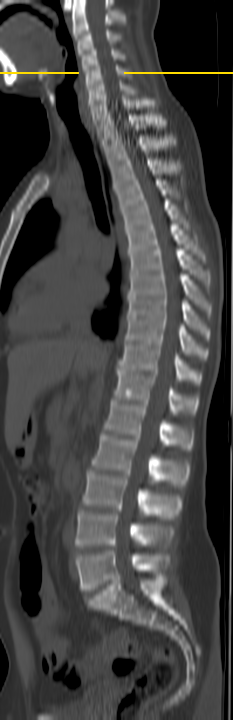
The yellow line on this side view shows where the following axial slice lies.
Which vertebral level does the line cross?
Level: C5.
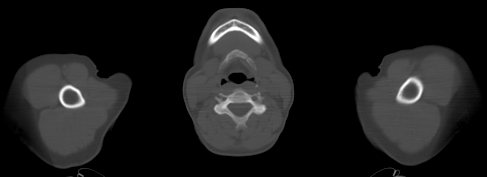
Transverse CT slice, bone window.
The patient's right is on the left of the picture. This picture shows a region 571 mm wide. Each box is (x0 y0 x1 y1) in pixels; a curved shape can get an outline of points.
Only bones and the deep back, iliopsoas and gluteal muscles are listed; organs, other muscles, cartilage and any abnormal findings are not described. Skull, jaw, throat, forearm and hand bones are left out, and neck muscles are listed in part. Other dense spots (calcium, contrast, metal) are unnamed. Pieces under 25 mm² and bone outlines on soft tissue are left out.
| Structure | Location |
|---|---|
| C5 | (214 90 265 128) |
| left humerus | (396 77 423 104) |
| right humerus | (59 85 84 109) |